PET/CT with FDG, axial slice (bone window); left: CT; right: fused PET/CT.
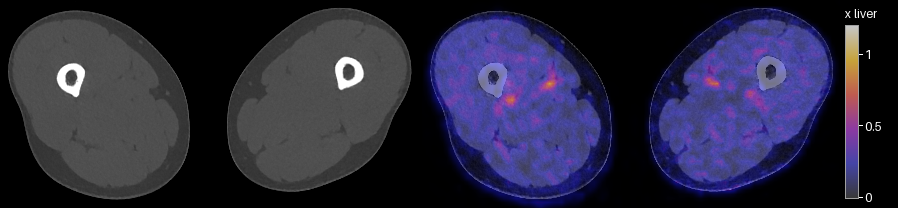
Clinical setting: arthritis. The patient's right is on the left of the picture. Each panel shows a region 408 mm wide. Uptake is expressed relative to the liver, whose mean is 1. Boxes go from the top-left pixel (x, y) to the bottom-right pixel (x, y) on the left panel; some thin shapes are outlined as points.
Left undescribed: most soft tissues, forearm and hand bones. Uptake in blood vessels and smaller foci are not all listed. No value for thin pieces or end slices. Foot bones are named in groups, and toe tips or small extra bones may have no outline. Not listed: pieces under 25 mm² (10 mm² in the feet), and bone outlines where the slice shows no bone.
The slice passes through the thighs.
Left femur, (335, 54) to (365, 89), mean uptake 0.1 times the liver's. The right femur is at (55, 62) to (85, 96), mean uptake 0.1 times the liver's.